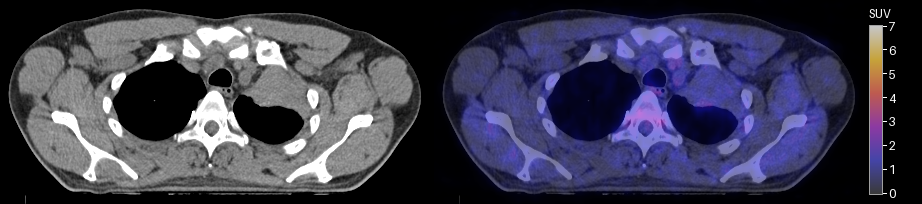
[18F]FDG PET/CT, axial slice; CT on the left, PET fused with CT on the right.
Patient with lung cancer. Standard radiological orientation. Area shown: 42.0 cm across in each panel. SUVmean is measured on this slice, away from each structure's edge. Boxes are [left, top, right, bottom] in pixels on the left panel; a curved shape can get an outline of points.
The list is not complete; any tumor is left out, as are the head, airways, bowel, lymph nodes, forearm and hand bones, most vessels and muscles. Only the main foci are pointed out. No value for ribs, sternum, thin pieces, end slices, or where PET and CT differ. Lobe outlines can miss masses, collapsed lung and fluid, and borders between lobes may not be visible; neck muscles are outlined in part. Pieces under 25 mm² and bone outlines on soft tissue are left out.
Chest.
The left upper lobe is at [234, 96, 302, 143], SUVmean about 0.6. The right upper lobe is at [114, 61, 205, 138], SUVmean about 0.5. Left deep back muscles [214, 144, 248, 169]: SUVmean about 1.0. Right deep back muscles [169, 141, 205, 168]: SUVmean about 0.9. Left clavicle: [229, 43, 248, 57]. Right clavicle [182, 38, 199, 57]: SUVmean about 1.4. Left scapula, outline 360,114 370,115 371,122 354,129 328,155 325,167 329,179 321,181 313,173 299,175 290,181 287,179 299,167 312,162 338,142 350,119, SUVmean about 1.1. Right scapula, outline 55,111 72,114 81,135 90,144 123,161 136,177 131,177 114,160 105,158 95,166 95,179 86,178 84,173 91,163 90,155 71,128 54,121 52,114, SUVmean about 1.0. Sternum at [194, 27, 243, 45]. Vertebrae (parts of two levels) [203, 91, 222, 104] and outline 221,105 226,112 226,128 242,138 243,145 223,140 209,154 199,139 178,142 178,135 195,127 196,109 201,106 218,109: SUVmean about 1.6. Right ribs: [145, 46, 171, 65] and [112, 73, 125, 89] and [105, 98, 110, 112] and [189, 112, 195, 124] and [109, 119, 122, 135]. Left ribs at [257, 41, 285, 68] and [308, 90, 318, 108] and [229, 113, 238, 128] and [311, 116, 318, 132] and [243, 135, 248, 142] and [285, 139, 304, 152].